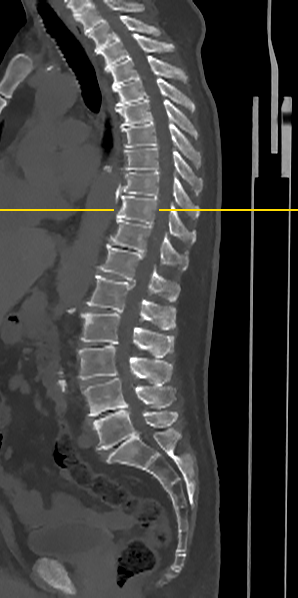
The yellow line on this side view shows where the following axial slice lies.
The line crosses the T10 vertebral body.
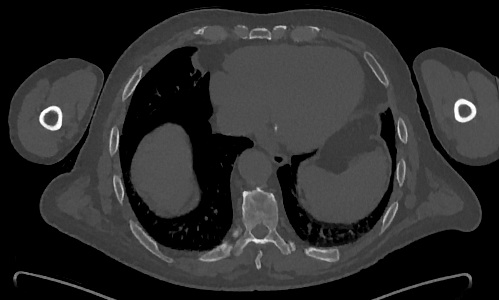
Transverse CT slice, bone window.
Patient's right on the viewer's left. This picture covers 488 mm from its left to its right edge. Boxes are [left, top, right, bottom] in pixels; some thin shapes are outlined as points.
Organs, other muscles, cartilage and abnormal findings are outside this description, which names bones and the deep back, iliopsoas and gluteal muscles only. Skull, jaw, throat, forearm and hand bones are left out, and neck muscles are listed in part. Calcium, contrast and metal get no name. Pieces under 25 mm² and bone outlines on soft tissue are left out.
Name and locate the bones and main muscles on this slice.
Part of T9: [256, 250, 261, 267]. T10 vertebra at [233, 188, 289, 255]. The left 6th rib is at [365, 53, 389, 86]. Left 7th rib at [398, 119, 407, 144]. The left 8th rib is at [396, 160, 404, 187]. Left 9th rib at [379, 202, 397, 235]. Left 10th rib at [299, 245, 338, 261]. The right 6th rib is at [122, 68, 141, 101]. Right 7th rib at [110, 127, 118, 156]. Right 8th rib: [113, 176, 124, 206]. Right 9th rib: outline 131,222 140,227 158,245 162,254 175,261 168,263 147,249 131,230. The right 10th rib is at [196, 244, 227, 261]. Sternum at [246, 28, 272, 39]. Left humerus at [454, 98, 477, 122]. The right humerus is at [39, 104, 63, 129]. Left deep back muscles at [264, 247, 314, 272]. Right deep back muscles at [211, 247, 254, 270].